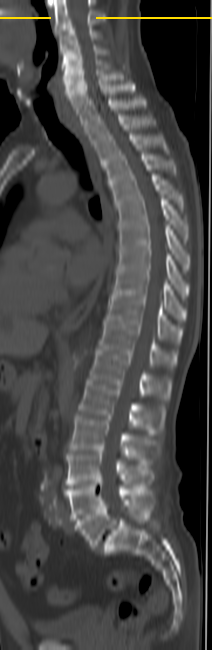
Sagittal CT along the spine; the yellow line, broken over the vertebra, marks the level of the next picture.
The slice is at C2.
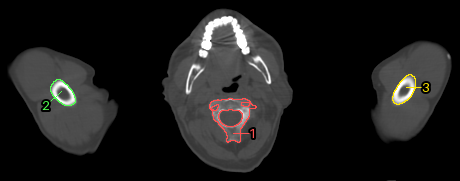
Transverse CT slice, bone window.
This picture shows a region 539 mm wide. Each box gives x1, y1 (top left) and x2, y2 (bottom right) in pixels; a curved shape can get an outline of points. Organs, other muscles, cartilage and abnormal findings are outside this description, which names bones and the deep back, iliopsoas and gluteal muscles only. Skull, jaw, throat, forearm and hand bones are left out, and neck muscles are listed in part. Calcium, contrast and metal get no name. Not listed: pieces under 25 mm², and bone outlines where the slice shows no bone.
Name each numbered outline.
1: C2 vertebra
2: right humerus
3: left humerus